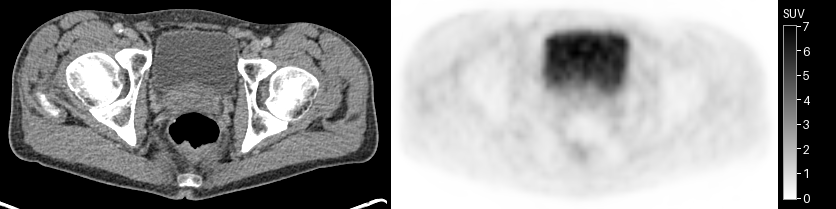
[18F]FDG PET/CT, transverse slice; left: CT; right: PET, darker meaning more uptake.
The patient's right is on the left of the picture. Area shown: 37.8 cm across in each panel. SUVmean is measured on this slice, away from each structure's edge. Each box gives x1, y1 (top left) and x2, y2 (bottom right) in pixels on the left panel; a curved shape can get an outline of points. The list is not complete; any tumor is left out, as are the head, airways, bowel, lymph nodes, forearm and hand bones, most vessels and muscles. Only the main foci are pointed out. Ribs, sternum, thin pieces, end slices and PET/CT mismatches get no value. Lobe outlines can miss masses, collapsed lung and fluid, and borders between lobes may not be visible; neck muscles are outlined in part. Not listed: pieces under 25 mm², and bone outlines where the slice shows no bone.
Pelvic level.
| Structure | Location | Uptake |
|---|---|---|
| urinary bladder | x1=152 y1=34 x2=236 y2=94 | peak above SUV 7, the top of the scale |
| left external iliac or femoral artery | x1=262 y1=37 x2=270 y2=45 | - |
| right external iliac or femoral artery | x1=113 y1=23 x2=123 y2=33 | - |
| left external iliac or femoral vein | x1=250 y1=40 x2=263 y2=51 | - |
| right external iliac or femoral vein | x1=124 y1=28 x2=137 y2=39 | - |
| left gluteus maximus | outline 351,123 360,125 361,136 358,144 349,150 311,156 232,181 216,182 211,178 218,166 238,162 302,135 | SUVmean 0.7 |
| right gluteus maximus | x1=25 y1=117 x2=166 y2=182 | SUVmean 0.7 |
| left gluteus medius | x1=331 y1=66 x2=361 y2=125 | - |
| right gluteus medius | x1=21 y1=62 x2=44 y2=110 | SUVmean 1.1 |
| left gluteus minimus | x1=318 y1=59 x2=338 y2=114 | SUVmean 1.0 |
| right gluteus minimus | x1=41 y1=82 x2=50 y2=99 | - |
| left iliopsoas | x1=269 y1=31 x2=305 y2=61 | SUVmean 0.9 |
| right iliopsoas | x1=76 y1=19 x2=115 y2=45 | SUVmean 1.0 |
| left hip bone around the acetabulum | x1=238 y1=59 x2=287 y2=151 | SUVmean 1.0 |
| right acetabulum, superior pubic ramus and ischium | outline 122,49 150,49 152,52 133,108 133,145 90,111 94,106 120,100 127,94 130,75 116,59 116,54 | SUVmean 1.0 |
| coccyx or lowest sacrum | x1=182 y1=174 x2=197 y2=185 | - |
| left femur | x1=265 y1=66 x2=318 y2=121 | SUVmean 0.5 |
| right femur | x1=65 y1=52 x2=121 y2=107 and x1=38 y1=92 x2=58 y2=116 | SUVmean 0.7 |